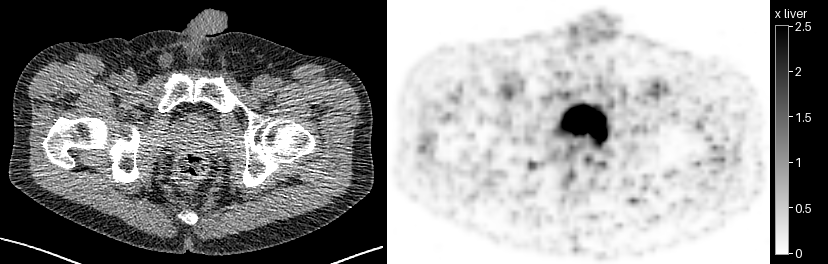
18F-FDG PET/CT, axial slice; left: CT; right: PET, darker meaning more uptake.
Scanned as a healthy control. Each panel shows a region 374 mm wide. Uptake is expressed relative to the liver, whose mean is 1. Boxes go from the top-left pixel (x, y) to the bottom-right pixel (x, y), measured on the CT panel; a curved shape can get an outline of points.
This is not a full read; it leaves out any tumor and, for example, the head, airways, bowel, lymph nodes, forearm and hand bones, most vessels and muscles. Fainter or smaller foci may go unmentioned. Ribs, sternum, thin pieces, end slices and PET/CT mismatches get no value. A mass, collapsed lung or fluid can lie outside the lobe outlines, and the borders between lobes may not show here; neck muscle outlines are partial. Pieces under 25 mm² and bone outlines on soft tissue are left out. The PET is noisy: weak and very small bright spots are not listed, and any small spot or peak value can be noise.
Pelvis.
The left femoral artery is at (271, 78) to (282, 89). Right femoral artery at (111, 75) to (119, 83). The left femoral vein is at (251, 75) to (271, 95), mean uptake 0.7 times the liver's. The right femoral vein is at (122, 75) to (136, 89). Left gluteus maximus outline (337, 172) (344, 172) (347, 180) (344, 188) (327, 202) (225, 236) (211, 236) (203, 229) (205, 221) (214, 213) (234, 204) (301, 186): mean uptake 0.2 times the liver's. Right gluteus maximus outline (40, 164) (60, 172) (85, 175) (125, 197) (156, 207) (170, 223) (170, 231) (165, 236) (152, 234) (110, 212) (46, 188) (35, 176): mean uptake 0.3 times the liver's. The left iliopsoas is at (275, 83) to (310, 120), mean uptake 0.3 times the liver's. Right iliopsoas, (78, 83) to (111, 109), mean uptake 0.3 times the liver's. The left acetabulum and ischium are at (243, 107) to (278, 186), mean uptake 0.2 times the liver's. Left pubic bone (194, 78) to (241, 112): mean uptake 0.7 times the liver's. Right ischium, (111, 127) to (139, 183), mean uptake 0.2 times the liver's. Right pubic bone, (159, 73) to (191, 112), mean uptake 0.7 times the liver's. Coccyx or lowest sacrum: (180, 210) to (198, 223). The left femur is at (261, 119) to (315, 163), mean uptake 0.1 times the liver's. Right femur, (43, 117) to (109, 168), mean uptake 0.2 times the liver's.
There is also increased uptake at (173, 104) to (220, 145) (peak over 2.5 x liver, where the scale ends).